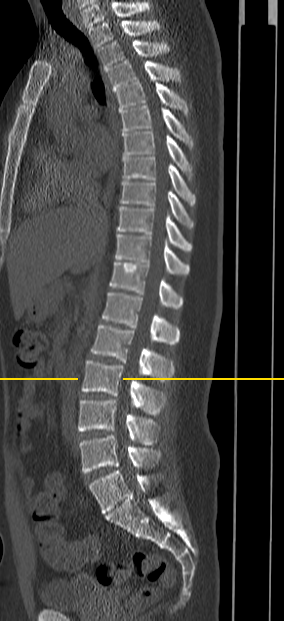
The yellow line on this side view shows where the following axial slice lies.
The line crosses the L3 vertebral body.
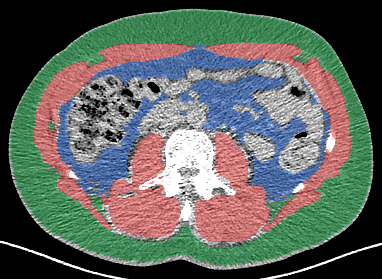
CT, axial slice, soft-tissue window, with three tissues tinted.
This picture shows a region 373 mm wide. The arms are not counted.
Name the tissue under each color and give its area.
Red: skeletal muscle, 180 cm²
Green: subcutaneous fat, 234 cm²
Blue: visceral fat, 109 cm²